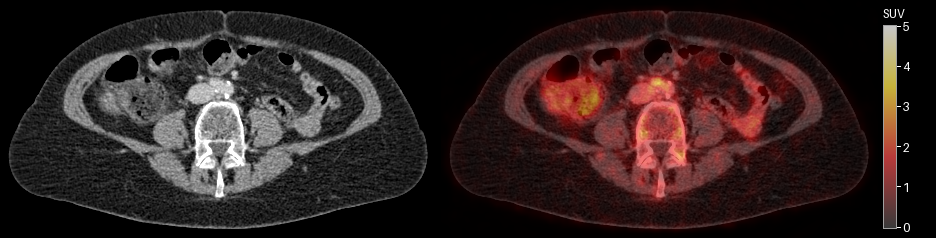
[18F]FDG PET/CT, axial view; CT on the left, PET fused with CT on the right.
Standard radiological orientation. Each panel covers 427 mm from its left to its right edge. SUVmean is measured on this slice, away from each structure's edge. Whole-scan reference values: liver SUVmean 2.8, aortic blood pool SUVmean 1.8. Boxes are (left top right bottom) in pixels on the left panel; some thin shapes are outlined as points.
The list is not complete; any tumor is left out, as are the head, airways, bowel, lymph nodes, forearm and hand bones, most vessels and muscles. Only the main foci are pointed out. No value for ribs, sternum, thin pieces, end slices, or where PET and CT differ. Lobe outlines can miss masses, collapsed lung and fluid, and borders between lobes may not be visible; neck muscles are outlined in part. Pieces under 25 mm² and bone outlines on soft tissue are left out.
The slice passes through the abdomen.
Outlined structures:
Liver: (101 99 112 109)
Left common iliac artery: (224 82 231 92)
Right common iliac artery: (209 77 223 90)
Inferior vena cava: (187 84 213 103); SUVmean about 1.7, below the liver
Left deep back muscles: (229 153 286 192); SUVmean about 0.8
Right deep back muscles: (154 157 213 193); SUVmean about 0.8
Left psoas: (249 108 280 144); SUVmean about 0.8
Right psoas: (155 111 186 147); SUVmean about 0.9
Vertebrae (parts of two levels): (194 102 249 164) and (224 156 239 167) and (200 157 214 167) and (215 173 223 197); SUVmean about 1.7